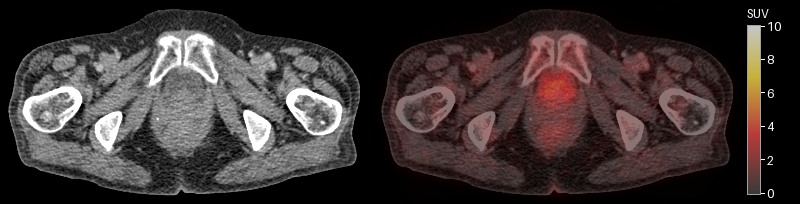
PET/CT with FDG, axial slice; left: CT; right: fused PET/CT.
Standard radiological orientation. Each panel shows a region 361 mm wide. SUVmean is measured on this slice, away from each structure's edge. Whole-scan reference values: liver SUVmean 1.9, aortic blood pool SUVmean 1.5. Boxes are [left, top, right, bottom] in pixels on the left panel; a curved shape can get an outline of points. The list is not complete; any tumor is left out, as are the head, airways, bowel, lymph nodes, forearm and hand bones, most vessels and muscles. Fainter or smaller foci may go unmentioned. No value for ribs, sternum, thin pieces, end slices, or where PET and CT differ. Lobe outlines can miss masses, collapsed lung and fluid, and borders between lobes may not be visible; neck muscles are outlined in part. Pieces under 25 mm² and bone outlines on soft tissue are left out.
Pelvic level.
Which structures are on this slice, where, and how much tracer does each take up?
[{"structure": "urinary bladder", "location": "[162, 67, 206, 99]", "uptake": "peak SUV 4.2 in this picture"}, {"structure": "left gluteus maximus", "location": "[220, 139, 334, 183]", "uptake": "SUVmean about 0.6"}, {"structure": "right gluteus maximus", "location": "[27, 131, 148, 183]", "uptake": "SUVmean about 0.6"}, {"structure": "left iliopsoas", "location": "[284, 70, 299, 87]"}, {"structure": "right iliopsoas", "location": "[70, 67, 86, 87]", "uptake": "SUVmean about 0.7"}, {"structure": "left pubic bone", "location": "[184, 35, 218, 85]", "uptake": "SUVmean about 1.6"}, {"structure": "left ischium", "location": "[244, 110, 270, 149]", "uptake": "SUVmean about 1.0"}, {"structure": "right pubic bone", "location": "[148, 37, 180, 86]", "uptake": "SUVmean about 1.6"}, {"structure": "right ischium", "location": "[95, 112, 121, 151]", "uptake": "SUVmean about 0.9"}, {"structure": "left femur", "location": "[286, 88, 342, 135]", "uptake": "SUVmean about 0.6"}, {"structure": "right femur", "location": "[23, 86, 82, 132]", "uptake": "SUVmean about 0.7"}]
Increased uptake in or close to the urinary bladder lies at [178, 81, 189, 88]; peak SUV 4.2 in this picture.